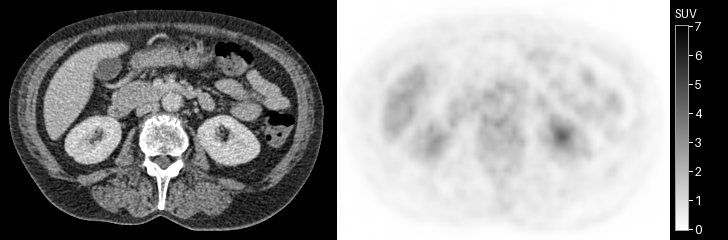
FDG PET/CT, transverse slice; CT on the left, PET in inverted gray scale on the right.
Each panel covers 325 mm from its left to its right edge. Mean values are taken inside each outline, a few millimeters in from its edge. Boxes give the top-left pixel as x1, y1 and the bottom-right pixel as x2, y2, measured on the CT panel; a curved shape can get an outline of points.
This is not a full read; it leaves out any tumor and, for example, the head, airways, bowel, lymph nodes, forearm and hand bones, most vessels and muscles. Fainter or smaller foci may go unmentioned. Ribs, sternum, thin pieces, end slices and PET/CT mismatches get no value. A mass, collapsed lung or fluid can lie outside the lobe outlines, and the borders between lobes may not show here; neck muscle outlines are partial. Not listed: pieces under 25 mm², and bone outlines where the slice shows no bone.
Abdomen.
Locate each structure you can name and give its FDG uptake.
[{"structure": "gallbladder", "location": "x1=95 y1=57 x2=120 y2=79", "uptake": "SUVmean 0.8"}, {"structure": "left kidney", "location": "x1=198 y1=114 x2=259 y2=164", "uptake": "SUVmean 1.7"}, {"structure": "right kidney", "location": "x1=64 y1=116 x2=120 y2=163", "uptake": "SUVmean 1.6"}, {"structure": "liver", "location": "x1=43 y1=42 x2=128 y2=139", "uptake": "SUVmean 1.6"}, {"structure": "pancreas", "location": "x1=124 y1=82 x2=152 y2=95", "uptake": "SUVmean 1.2"}, {"structure": "stomach", "location": "x1=132 y1=44 x2=206 y2=69", "uptake": "SUVmean 0.6"}, {"structure": "aorta", "location": "x1=161 y1=93 x2=182 y2=110", "uptake": "SUVmean 1.4"}, {"structure": "inferior vena cava", "location": "x1=137 y1=104 x2=156 y2=115"}, {"structure": "left deep back muscles", "location": "x1=169 y1=176 x2=226 y2=215", "uptake": "SUVmean 0.6"}, {"structure": "right deep back muscles", "location": "x1=95 y1=176 x2=156 y2=213", "uptake": "SUVmean 0.5"}, {"structure": "left psoas", "location": "x1=193 y1=134 x2=208 y2=167"}, {"structure": "right psoas", "location": "x1=117 y1=133 x2=132 y2=164", "uptake": "SUVmean 0.8"}, {"structure": "vertebra", "location": "x1=139 y1=116 x2=187 y2=155 and outline 145,161 157,165 161,170 181,162 178,174 167,182 163,209 158,207 158,181 148,174", "uptake": "SUVmean 1.8"}]
Increased uptake in or close to the left kidney lies at x1=222 y1=132 x2=228 y2=139; peak SUV 4.4 in this picture.